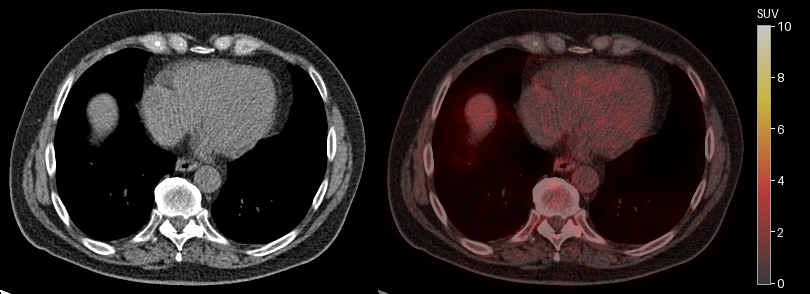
FDG PET/CT, transverse slice; left: CT; right: fused PET/CT.
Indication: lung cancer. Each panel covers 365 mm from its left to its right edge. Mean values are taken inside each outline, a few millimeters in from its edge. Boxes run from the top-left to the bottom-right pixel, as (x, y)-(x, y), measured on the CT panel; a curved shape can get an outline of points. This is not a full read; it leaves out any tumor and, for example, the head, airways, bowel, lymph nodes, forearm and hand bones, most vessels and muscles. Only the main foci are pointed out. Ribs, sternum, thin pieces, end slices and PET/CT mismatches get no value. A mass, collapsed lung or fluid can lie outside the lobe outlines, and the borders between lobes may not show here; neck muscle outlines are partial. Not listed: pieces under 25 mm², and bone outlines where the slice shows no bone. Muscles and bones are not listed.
Lower chest and upper abdomen.
Anatomy and uptake:
- Liver: (89, 95)-(114, 129)
- Lower lobe of the left lung: (212, 130)-(325, 243); mean SUV 0.3
- Lower lobe of the right lung: (55, 84)-(174, 240); mean SUV 0.6
- Middle lobe of the right lung: (74, 49)-(150, 99); mean SUV 0.3
- Upper lobe of the left lung: (277, 67)-(325, 137); mean SUV 0.2
- Heart muscle: outline (252, 70) (262, 70) (273, 81) (276, 89) (273, 123) (267, 135) (253, 148) (242, 154) (224, 154) (217, 146) (243, 140) (260, 125) (268, 105) (268, 83) (257, 77) (241, 86) (233, 102) (208, 132) (203, 131) (203, 115) (235, 81); mean SUV 1.1
- Left atrium: (200, 138)-(213, 151)
- Right atrium: (141, 83)-(199, 143); mean SUV 1.1
- Left ventricle: (208, 78)-(268, 145); mean SUV 1.3
- Right ventricle: (172, 63)-(253, 117); mean SUV 1.2
- Aorta: (194, 166)-(220, 192); mean SUV 1.2
- IVC: (152, 133)-(180, 145)